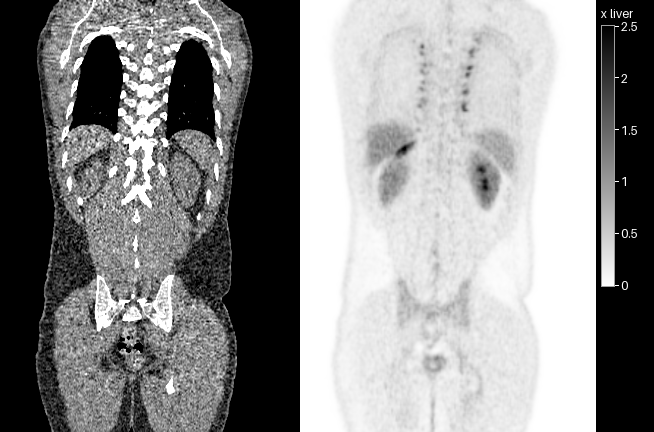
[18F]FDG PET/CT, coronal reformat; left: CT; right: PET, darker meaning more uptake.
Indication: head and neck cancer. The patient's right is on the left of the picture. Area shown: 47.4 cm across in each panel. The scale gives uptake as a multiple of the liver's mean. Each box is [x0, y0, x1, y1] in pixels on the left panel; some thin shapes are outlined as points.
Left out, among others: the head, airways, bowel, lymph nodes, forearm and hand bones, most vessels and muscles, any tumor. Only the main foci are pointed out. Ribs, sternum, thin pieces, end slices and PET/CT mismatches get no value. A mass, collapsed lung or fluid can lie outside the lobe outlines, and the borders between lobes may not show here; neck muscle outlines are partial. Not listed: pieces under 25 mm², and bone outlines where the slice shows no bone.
The plane lies in the back part of the trunk.
[{"structure": "left kidney", "location": "[171, 152, 199, 207]", "uptake": "mean uptake 1.5 times the liver's"}, {"structure": "right kidney", "location": "[81, 160, 102, 200]"}, {"structure": "liver", "location": "[68, 126, 109, 166]", "uptake": "mean uptake on this slice 1.1 times the whole liver's mean away from the focus"}, {"structure": "left lower lobe", "location": "[165, 40, 214, 140]", "uptake": "mean uptake 0.3 times the liver's"}, {"structure": "right lower lobe", "location": "[70, 37, 121, 132]", "uptake": "mean uptake 0.3 times the liver's"}, {"structure": "spleen", "location": "[173, 132, 212, 173]", "uptake": "mean uptake 0.8 times the liver's"}, {"structure": "left deep back muscles", "location": "[137, 189, 179, 298] and [153, 10, 171, 65]", "uptake": "mean uptake 0.3 times the liver's"}, {"structure": "right deep back muscles", "location": "[88, 190, 133, 298] and [125, 12, 148, 63] and [118, 152, 122, 157]", "uptake": "mean uptake 0.3 times the liver's"}, {"structure": "left gluteus maximus", "location": "[143, 303, 225, 431]", "uptake": "mean uptake 0.2 times the liver's"}, {"structure": "right gluteus maximus", "location": "[57, 288, 122, 431]", "uptake": "mean uptake 0.2 times the liver's"}, {"structure": "left gluteus medius", "location": "[172, 277, 192, 312]", "uptake": "mean uptake 0.2 times the liver's"}, {"structure": "right gluteus medius", "location": "[88, 283, 92, 292]"}, {"structure": "left ilium", "location": "[153, 275, 172, 331]", "uptake": "mean uptake 0.6 times the liver's"}, {"structure": "left ischium", "location": "[165, 378, 173, 393]"}, {"structure": "right ilium", "location": "[95, 275, 111, 328]", "uptake": "mean uptake 0.6 times the liver's"}, {"structure": "sacrum", "location": "outline 132,294 134,299 143,299 145,303 152,303 150,312 155,313 157,316 157,323 153,323 142,311 140,303 133,299 125,302 122,308 115,313 109,326 103,326 106,313 113,309 113,300 114,302 120,299 130,300 and [123, 306, 140, 320]", "uptake": "mean uptake 0.7 times the liver's"}, {"structure": "left scapula", "location": "outline 190,0 197,0 200,8 214,22 222,47 230,57 229,66 220,52 220,41 211,19 203,14 196,3 190,2"}, {"structure": "right scapula", "location": "outline 92,0 95,0 92,4 92,6 91,7 91,11 90,11 89,12 89,14 87,16 87,17 86,18 85,18 84,19 84,20 83,20 79,23 79,24 75,29 75,31 74,32 74,33 73,34 73,36 72,37 72,39 70,42 70,46 69,47 69,53 68,54 68,58 67,59 67,61 64,64 64,65 61,66 60,65 60,56 63,52 63,50 64,50 65,49 65,48 66,48 70,43 70,40 71,39 71,35 72,34 72,32 73,31 74,26 76,24 76,23 80,20 80,19 81,19 84,17 84,16 86,14 86,13 88,11 88,10 89,10 90,9 90,7 91,7 92,6"}, {"structure": "vertebrae (parts of 12 levels)", "location": "[147, 40, 150, 47] and [128, 44, 133, 50] and [164, 47, 169, 53] and [143, 54, 151, 63] and [126, 63, 136, 71] and [159, 64, 167, 71] and [140, 67, 152, 80] and [126, 81, 164, 97] and [124, 98, 135, 107] and [137, 101, 162, 115] and [123, 116, 159, 134] and [123, 136, 156, 154] and [142, 155, 153, 175] and [125, 158, 135, 176] and [124, 173, 128, 185] and outline 146,174 151,186 151,188 144,189 146,203 137,194 127,200 126,198 131,191 131,186 145,185 and [121, 199, 125, 204] and [147, 199, 150, 205] and [134, 209, 138, 222] and [133, 237, 136, 251] and [135, 259, 138, 267]", "uptake": "mean uptake 0.6 times the liver's"}, {"structure": "right ribs", "location": "[101, 26, 119, 33] and [80, 34, 95, 47] and [116, 41, 125, 47] and [120, 56, 128, 65] and [74, 59, 81, 71] and [123, 73, 128, 82] and [71, 81, 76, 94] and [120, 91, 125, 99] and [67, 104, 72, 116] and [118, 108, 125, 116] and [62, 126, 67, 140] and [114, 133, 119, 141] and [62, 152, 65, 164] and [109, 167, 116, 176] and [67, 177, 70, 191] and [78, 199, 81, 203]"}, {"structure": "left ribs", "location": "outline 186,26 191,26 192,28 203,32 207,35 211,44 196,34 185,33 184,31 182,33 180,29 185,28 and [170, 44, 179, 50] and [212, 59, 217, 71] and [166, 60, 174, 68] and [163, 76, 169, 84] and [214, 83, 218, 99] and [162, 94, 167, 102] and [215, 111, 219, 126] and [160, 113, 166, 119] and [217, 138, 221, 153] and [161, 138, 166, 145] and [215, 164, 217, 178] and [158, 164, 164, 175] and [207, 190, 209, 201]"}]
Increased uptake in or close to the left kidney lies at [179, 168, 183, 172] and [182, 179, 186, 189]; brightest of these: peak uptake 2.4 times the liver's mean.
A focus of increased uptake lies over the liver, at [98, 145, 106, 151]; peak above 2.5 times the liver's mean, the top of the scale.